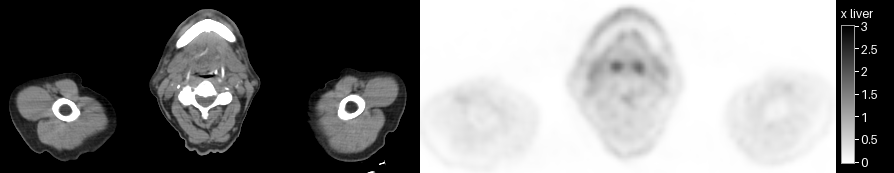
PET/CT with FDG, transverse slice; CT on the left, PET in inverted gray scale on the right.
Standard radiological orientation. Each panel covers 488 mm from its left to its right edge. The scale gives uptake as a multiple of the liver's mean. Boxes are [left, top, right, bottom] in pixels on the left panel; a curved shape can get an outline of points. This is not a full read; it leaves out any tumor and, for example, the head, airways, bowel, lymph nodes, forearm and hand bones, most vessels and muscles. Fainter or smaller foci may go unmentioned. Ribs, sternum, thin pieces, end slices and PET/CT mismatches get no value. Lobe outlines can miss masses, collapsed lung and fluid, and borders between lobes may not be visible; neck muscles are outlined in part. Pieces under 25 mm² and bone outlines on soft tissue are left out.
Level of the middle cervical spine.
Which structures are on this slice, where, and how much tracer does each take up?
Structures:
- Left humerus: [338, 95, 364, 119]; about 0.2 x liver
- Right humerus: [53, 99, 78, 121]; about 0.3 x liver
- Cervical vertebrae (parts of two levels): outline 204,81 212,85 215,93 207,96 195,93 193,98 200,106 206,108 218,97 230,98 227,103 219,103 209,108 205,118 192,103 184,104 179,99 185,87 190,87 192,93 and [219, 93, 229, 96]; about 0.5 x liver
There is a focus of increased uptake at the level of the middle of the neck, near the midline, in front of the spine (up to 1.8 x liver), at [191, 62, 202, 70]. Focal uptake at the level of the middle of the neck, left of the midline, in front of the spine, at [213, 62, 223, 72]: up to 1.8 x liver.